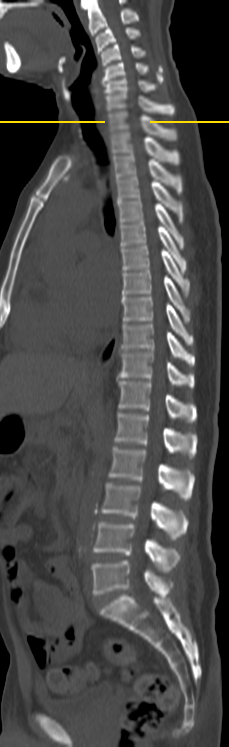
The yellow line on this side view shows where the following axial slice lies.
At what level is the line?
The line runs through the body of T1.
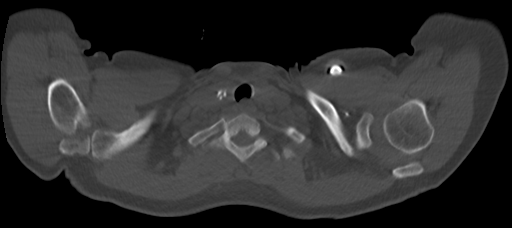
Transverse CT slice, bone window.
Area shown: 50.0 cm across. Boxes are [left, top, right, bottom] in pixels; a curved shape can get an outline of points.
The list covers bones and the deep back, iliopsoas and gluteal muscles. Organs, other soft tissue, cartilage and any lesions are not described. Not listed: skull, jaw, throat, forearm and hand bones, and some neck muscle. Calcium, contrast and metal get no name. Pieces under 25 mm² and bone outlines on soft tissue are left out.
The T1 vertebra is at [203, 115, 267, 161]. Left rib 1: [285, 127, 303, 141]. Left rib 2: [284, 149, 292, 155]. The right rib 1 is at [189, 121, 221, 144]. Left clavicle: outline 306,89 321,95 332,105 347,140 360,155 351,156 341,148 305,96. Right clavicle: [91, 111, 154, 158]. The left humerus is at [383, 98, 433, 155]. Right humerus at [47, 77, 90, 136]. The left scapula is at [353, 115, 374, 151] and [393, 161, 422, 178]. Right scapula at [59, 130, 90, 154]. The left paraspinal muscles are at [248, 153, 277, 181]. The right paraspinal muscles are at [204, 151, 236, 178].